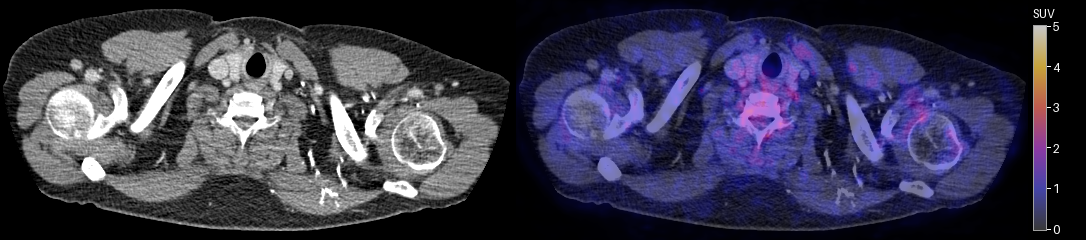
18F-FDG PET/CT, axial slice; CT on the left, PET fused with CT on the right.
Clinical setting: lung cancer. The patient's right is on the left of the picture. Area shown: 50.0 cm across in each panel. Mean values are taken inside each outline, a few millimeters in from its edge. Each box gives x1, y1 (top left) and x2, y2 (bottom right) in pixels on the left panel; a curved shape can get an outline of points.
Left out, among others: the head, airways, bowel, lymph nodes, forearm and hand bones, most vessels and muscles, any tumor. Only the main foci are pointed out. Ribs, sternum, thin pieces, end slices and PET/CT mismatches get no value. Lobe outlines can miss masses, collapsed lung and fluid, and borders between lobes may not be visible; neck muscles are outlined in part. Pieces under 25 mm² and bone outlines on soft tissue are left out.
The slice passes through the lower neck.
| Structure | Location | Uptake |
|---|---|---|
| left thyroid lobe | x1=271 y1=59 x2=285 y2=82 | - |
| right thyroid lobe | x1=227 y1=53 x2=241 y2=81 | SUVmean 1.4 |
| left deep back muscles (part) | x1=249 y1=133 x2=279 y2=166 | SUVmean 0.9 |
| right deep back muscles (part) | x1=201 y1=129 x2=234 y2=162 | SUVmean 1.1 |
| left clavicle | x1=331 y1=97 x2=368 y2=162 | SUVmean 0.7 |
| right clavicle | outline 179,63 183,65 183,71 169,95 142,130 131,132 130,124 167,72 | SUVmean 0.9 |
| left humerus | x1=391 y1=114 x2=446 y2=171 | SUVmean 0.7 |
| right humerus | x1=46 y1=88 x2=96 y2=140 | SUVmean 0.6 |
| left scapula | x1=384 y1=180 x2=416 y2=196 and x1=365 y1=111 x2=380 y2=138 | SUVmean 0.6 |
| right scapula | outline 118,89 125,96 126,120 116,122 100,136 86,139 97,114 106,117 113,112 113,94 and x1=81 y1=157 x2=103 y2=179 | SUVmean 0.9 |
| cervical vertebrae (parts of two levels) | x1=234 y1=93 x2=260 y2=106 and outline 231,101 248,110 262,106 264,118 279,116 279,120 251,132 243,143 230,126 208,114 211,109 218,115 227,113 | - |